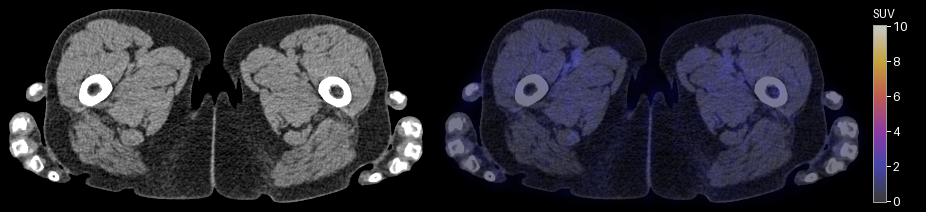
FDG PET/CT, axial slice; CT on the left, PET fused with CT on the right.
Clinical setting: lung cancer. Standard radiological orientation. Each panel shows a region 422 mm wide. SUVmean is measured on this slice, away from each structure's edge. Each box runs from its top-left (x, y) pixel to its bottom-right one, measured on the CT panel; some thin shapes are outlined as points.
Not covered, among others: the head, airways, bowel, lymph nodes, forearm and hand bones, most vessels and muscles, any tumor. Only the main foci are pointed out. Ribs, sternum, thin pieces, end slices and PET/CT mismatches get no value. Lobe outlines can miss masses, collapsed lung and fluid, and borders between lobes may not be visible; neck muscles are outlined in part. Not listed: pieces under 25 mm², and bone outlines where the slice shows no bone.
Level of the upper thighs, below the pelvic bones.
[{"structure": "left gluteus maximus", "location": "(279, 119) to (354, 181)", "uptake": "SUVmean 0.6"}, {"structure": "right gluteus maximus", "location": "(74, 120) to (140, 170)", "uptake": "SUVmean 0.4"}, {"structure": "left femur", "location": "(319, 76) to (351, 107)", "uptake": "SUVmean 0.7"}, {"structure": "right femur", "location": "(79, 74) to (111, 105)", "uptake": "SUVmean 0.5"}]